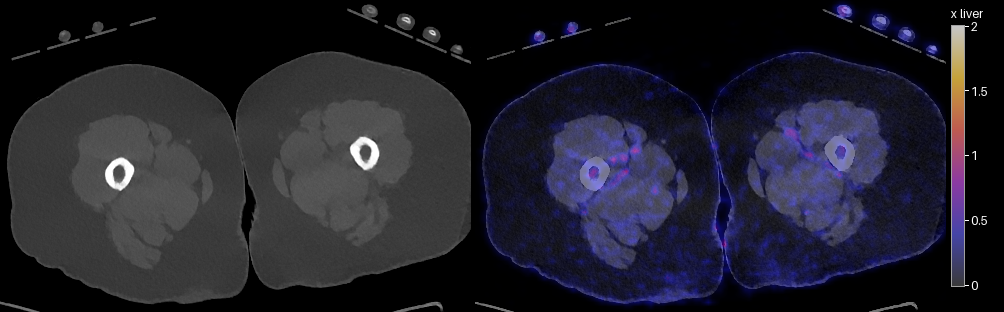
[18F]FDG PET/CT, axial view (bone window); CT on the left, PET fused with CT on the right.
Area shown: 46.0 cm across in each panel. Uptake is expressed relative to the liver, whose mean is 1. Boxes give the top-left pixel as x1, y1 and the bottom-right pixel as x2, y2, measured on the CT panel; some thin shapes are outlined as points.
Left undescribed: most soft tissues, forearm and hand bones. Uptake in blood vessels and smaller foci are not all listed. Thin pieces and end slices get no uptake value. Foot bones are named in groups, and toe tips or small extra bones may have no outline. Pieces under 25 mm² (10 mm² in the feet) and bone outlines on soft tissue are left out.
The slice passes through the thighs.
Left gluteus maximus at x1=367 y1=203 x2=383 y2=228. Right gluteus maximus x1=114 y1=229 x2=153 y2=262: mean uptake 0.2 times the liver's. Left femur, x1=350 y1=134 x2=380 y2=170, mean uptake 0.3 times the liver's. The right femur is at x1=105 y1=156 x2=134 y2=190, mean uptake 0.3 times the liver's.